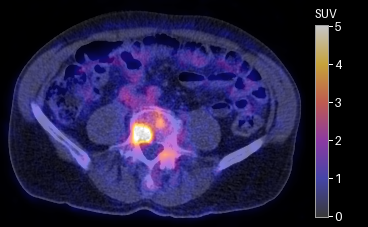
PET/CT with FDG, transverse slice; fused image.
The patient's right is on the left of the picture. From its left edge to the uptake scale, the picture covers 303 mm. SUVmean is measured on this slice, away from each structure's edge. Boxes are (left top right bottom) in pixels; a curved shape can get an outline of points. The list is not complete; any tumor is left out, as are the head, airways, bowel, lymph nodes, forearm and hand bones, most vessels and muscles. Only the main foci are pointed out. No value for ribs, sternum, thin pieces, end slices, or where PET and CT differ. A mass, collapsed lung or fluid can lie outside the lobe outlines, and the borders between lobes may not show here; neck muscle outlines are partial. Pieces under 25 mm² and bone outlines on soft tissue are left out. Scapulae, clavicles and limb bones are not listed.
Level of the iliac crests.
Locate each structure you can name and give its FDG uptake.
On this slice:
- Left iliac artery: (147 85 162 98)
- Right iliac artery: (118 84 136 98)
- Left iliac vein: (144 98 154 104)
- Right iliac vein: (129 95 143 108)
- Left deep back muscles: (157 167 211 205); SUVmean 0.8
- Right deep back muscles: (93 159 143 200); SUVmean 0.7
- Right gluteus medius: (49 136 75 165)
- Left psoas: (183 110 219 149); SUVmean 0.7
- Right psoas: (87 102 126 143); SUVmean 0.7
- Left hip bone: outline 262,137 264,142 253,153 217,171 217,163 222,158; SUVmean 0.8
- Right hip bone: outline 32,101 61,134 83,150 89,158 87,169 79,165 66,146 44,130 33,116; SUVmean 0.9
- Vertebrae (parts of two levels): (110 107 195 166) and (161 160 170 168) and (145 177 152 186); SUVmean 2.1 outside the focus
Focal uptake in the spine, at (133 125 151 142): peak above SUV 5, the top of the scale.